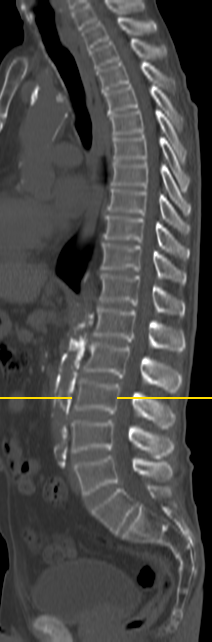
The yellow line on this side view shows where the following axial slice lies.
Level: L3.
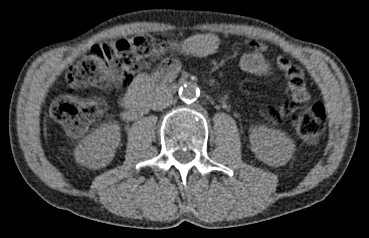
Transverse CT slice, soft-tissue window.
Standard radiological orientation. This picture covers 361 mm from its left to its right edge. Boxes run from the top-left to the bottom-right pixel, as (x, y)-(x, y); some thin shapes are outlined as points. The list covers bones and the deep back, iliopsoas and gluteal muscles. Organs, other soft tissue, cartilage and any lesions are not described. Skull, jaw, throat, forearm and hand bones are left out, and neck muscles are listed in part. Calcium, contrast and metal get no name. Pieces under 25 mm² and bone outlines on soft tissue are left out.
Labeled structures:
- L3 vertebra: outline (182, 107) (198, 112) (206, 120) (206, 156) (231, 169) (232, 174) (215, 168) (201, 173) (192, 165) (187, 169) (184, 183) (175, 165) (162, 168) (147, 163) (138, 167) (142, 161) (152, 160) (161, 153) (162, 121) (165, 115)
- Left deep back muscles: (192, 175)-(266, 217)
- Right deep back muscles: (102, 172)-(181, 219)
- Left psoas: (212, 114)-(240, 163)
- Right psoas: (127, 117)-(155, 159)